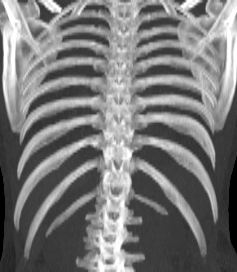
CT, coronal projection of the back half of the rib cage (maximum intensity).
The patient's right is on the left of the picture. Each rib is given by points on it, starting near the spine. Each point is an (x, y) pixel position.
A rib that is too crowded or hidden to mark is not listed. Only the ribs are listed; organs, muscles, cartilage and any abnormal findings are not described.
Right 2nd rib: (95, 2) (53, 20)
Left 2nd rib: (153, 2)
Right 3rd rib: (95, 13)
Left 3rd rib: (153, 15)
Right 4th rib: (94, 30) (73, 30)
Left 4th rib: (152, 31) (173, 30)
Right 5th rib: (93, 45) (72, 43)
Left 5th rib: (151, 45) (172, 43)
Right 6th rib: (92, 60) (71, 61) (50, 70)
Left 6th rib: (150, 62) (171, 60)
Right 7th rib: (90, 82) (69, 81) (48, 87)
Left 7th rib: (148, 81) (169, 80) (190, 83)
Right 8th rib: (89, 101) (68, 103) (47, 110)
Left 8th rib: (147, 101) (168, 100) (189, 103)
Right 9th rib: (89, 120) (68, 125) (47, 135)
Left 9th rib: (147, 119) (168, 118) (189, 126)
Right 10th rib: (88, 141) (67, 151) (45, 166)
Left 10th rib: (146, 139) (167, 146) (187, 159)
Right 11th rib: (87, 165) (65, 184)
Left 11th rib: (145, 166) (165, 184) (183, 206)
Right 12th rib: (84, 199) (60, 218)
Left 12th rib: (142, 199) (162, 210)